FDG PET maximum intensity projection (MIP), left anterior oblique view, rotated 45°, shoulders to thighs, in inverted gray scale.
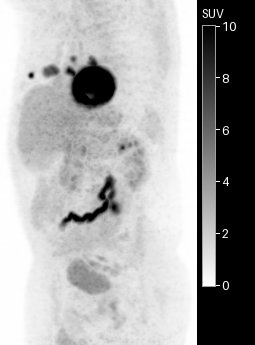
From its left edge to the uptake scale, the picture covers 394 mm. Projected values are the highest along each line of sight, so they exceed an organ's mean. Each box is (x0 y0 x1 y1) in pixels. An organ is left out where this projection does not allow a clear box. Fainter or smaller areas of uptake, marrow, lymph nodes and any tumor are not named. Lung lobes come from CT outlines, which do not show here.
Heart (47 58 119 111): peak above SUV 10, the top of the scale. Liver (13 85 98 176): projected value about SUV 2.9. The spleen is at (123 101 165 147), projected value about SUV 1.7. Left kidney (110 136 153 194): peak SUV 8.7 in this picture. Right kidney (52 143 92 195): peak SUV 5.2 in this picture.
A focus of increased uptake lies in the chest, right of the midline, at (26 71 35 79); peak above SUV 10, the top of the scale. There is a focus of increased uptake in the chest, right of the midline (peak SUV 9.8 in this picture), at (62 65 75 76). There is a focus of increased uptake in the chest, near the midline (peak SUV 9.2 in this picture), at (86 55 101 65). A focus of increased uptake lies in the right lung field, in or next to the right middle lobe, at (41 64 61 78); peak SUV 7.7 in this picture. A focus of increased uptake lies in the chest, right of the midline, at (68 55 78 63); peak SUV 7.2 in this picture.
Further areas of uptake project over the abdomen or pelvis at (58 174 122 228) and (68 263 109 294); highest among them: peak above SUV 10, the top of the scale.